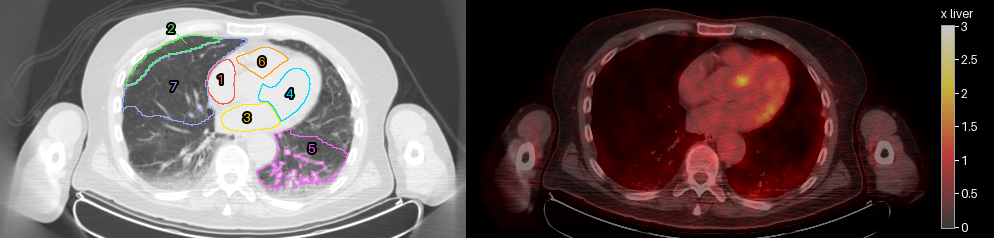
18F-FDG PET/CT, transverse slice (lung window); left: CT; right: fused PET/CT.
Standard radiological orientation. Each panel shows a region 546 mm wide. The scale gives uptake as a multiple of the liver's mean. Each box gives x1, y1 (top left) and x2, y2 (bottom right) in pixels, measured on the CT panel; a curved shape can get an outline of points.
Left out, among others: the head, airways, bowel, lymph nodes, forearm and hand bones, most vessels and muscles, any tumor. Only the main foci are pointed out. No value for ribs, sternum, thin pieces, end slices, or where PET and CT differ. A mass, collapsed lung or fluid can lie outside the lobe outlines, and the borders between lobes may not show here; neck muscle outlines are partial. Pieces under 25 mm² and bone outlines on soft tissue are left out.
Thoracic level.
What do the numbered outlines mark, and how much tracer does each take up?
1: right atrium, about 0.7 x liver
2: upper lobe of the right lung
3: left atrium, about 0.8 x liver
4: left ventricle, about 0.9 x liver
5: lower lobe of the left lung, about 0.4 x liver
6: right ventricle, about 0.7 x liver
7: middle lobe of the right lung, about 0.2 x liver
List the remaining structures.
Lower lobe of the right lung: x1=122 y1=107 x2=225 y2=181; about 0.3 x liver
Upper lobe of the left lung: outline 269,39 300,40 326,57 335,67 351,102 349,117 352,118 352,128 343,131 340,147 323,141 317,135 291,132 292,129 300,128 312,115 311,109 323,89 322,77 318,65 311,57 274,44; about 0.3 x liver
Heart muscle: outline 292,59 306,59 315,66 319,75 319,88 309,110 299,120 283,126 280,123 305,102 310,90 310,77 304,69 292,67 274,85 265,84 263,79; up to 2.1 x liver
Aorta: x1=247 y1=133 x2=276 y2=164; about 0.9 x liver
Left paraspinal muscles: x1=232 y1=195 x2=267 y2=215; about 0.4 x liver
Right paraspinal muscles: x1=190 y1=193 x2=223 y2=210; about 0.3 x liver
Left humerus: x1=405 y1=141 x2=423 y2=163; about 0.2 x liver
Right humerus: x1=46 y1=142 x2=64 y2=170; about 0.2 x liver
Sternum: x1=227 y1=22 x2=266 y2=34
Vertebrae (parts of two levels): x1=203 y1=145 x2=254 y2=201 and x1=223 y1=206 x2=229 y2=214; about 0.8 x liver
Right ribs: x1=131 y1=50 x2=144 y2=64 and x1=117 y1=72 x2=124 y2=86 and x1=114 y1=98 x2=120 y2=113 and x1=115 y1=125 x2=122 y2=141 and x1=120 y1=159 x2=133 y2=178 and x1=156 y1=192 x2=187 y2=199
Left ribs: x1=338 y1=67 x2=349 y2=83 and x1=351 y1=91 x2=359 y2=107 and x1=355 y1=119 x2=362 y2=136 and x1=347 y1=149 x2=356 y2=165 and x1=330 y1=177 x2=346 y2=192 and x1=261 y1=196 x2=300 y2=209